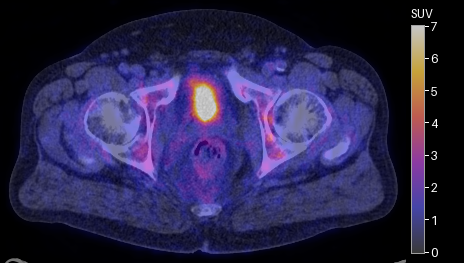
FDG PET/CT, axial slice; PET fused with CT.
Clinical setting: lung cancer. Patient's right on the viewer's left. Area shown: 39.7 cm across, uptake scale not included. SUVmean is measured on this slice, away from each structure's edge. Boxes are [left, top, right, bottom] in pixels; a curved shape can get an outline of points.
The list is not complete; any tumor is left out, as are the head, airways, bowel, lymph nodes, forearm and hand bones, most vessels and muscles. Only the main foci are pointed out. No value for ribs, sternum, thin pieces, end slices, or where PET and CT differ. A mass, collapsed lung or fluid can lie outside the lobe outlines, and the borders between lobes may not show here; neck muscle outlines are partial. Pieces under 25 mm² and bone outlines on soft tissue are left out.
The slice passes through the pelvis.
Anatomy and uptake:
Bladder: [185, 76, 224, 115]; peak above the display maximum of SUV 7
Left femoral artery: [275, 60, 287, 71]
Right femoral artery: [118, 63, 130, 72]
Left femoral vein: [261, 63, 274, 75]
Right femoral vein: [131, 64, 145, 77]
Left gluteus maximus: [232, 161, 377, 229]; mean SUV 0.7
Right gluteus maximus: [29, 172, 182, 232]; mean SUV 0.8
Right gluteus medius: [38, 118, 76, 168]; mean SUV 1.0
Right gluteus minimus: [66, 130, 83, 157]
Left iliopsoas muscle: [288, 63, 322, 86]; mean SUV 1.1
Right iliopsoas muscle: [84, 67, 123, 86]; mean SUV 0.9
Left pelvic bone around the acetabulum: outline 231,67 251,83 279,90 267,112 268,126 272,133 277,132 305,146 262,177 257,175 263,160 257,112 232,91 225,75 225,70; mean SUV 2.1
Right pelvic bone around the acetabulum: outline 177,73 180,80 176,94 157,110 154,118 150,150 154,172 151,177 142,169 115,157 104,148 104,144 128,140 137,127 139,133 145,125 145,110 135,102 131,92 165,83; mean SUV 2.0
Coccyx or lowest sacrum: [195, 204, 219, 216]
Left femur: [273, 89, 332, 146] and [323, 135, 349, 160]; mean SUV 0.9
Right femur: [83, 92, 140, 149] and [79, 155, 97, 164]; mean SUV 0.9